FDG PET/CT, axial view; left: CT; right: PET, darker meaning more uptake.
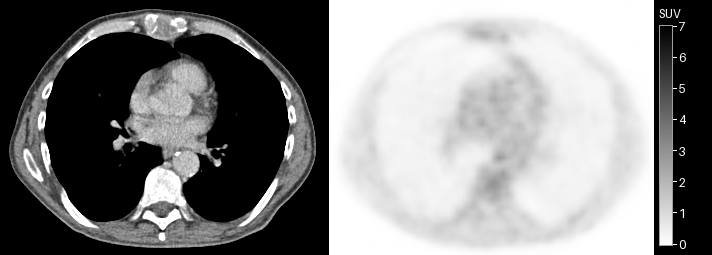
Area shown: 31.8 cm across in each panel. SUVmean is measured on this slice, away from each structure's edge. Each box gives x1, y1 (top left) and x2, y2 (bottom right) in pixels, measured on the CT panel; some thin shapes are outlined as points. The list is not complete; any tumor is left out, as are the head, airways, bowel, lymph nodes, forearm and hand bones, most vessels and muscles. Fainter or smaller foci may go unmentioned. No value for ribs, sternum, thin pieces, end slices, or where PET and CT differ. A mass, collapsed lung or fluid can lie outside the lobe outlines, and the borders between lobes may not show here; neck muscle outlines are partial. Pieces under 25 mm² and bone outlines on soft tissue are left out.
The slice passes through the chest.
| Structure | Location | Uptake |
|---|---|---|
| left lower lobe | x1=183 y1=141 x2=282 y2=221 | SUVmean 0.4 |
| right lower lobe | x1=52 y1=142 x2=162 y2=221 | SUVmean 0.4 |
| right middle lobe | outline 160,59 164,60 143,70 131,85 127,113 117,124 119,132 113,140 74,147 68,143 63,119 72,101 85,94 114,90 137,71 | SUVmean 0.4 |
| left upper lobe | x1=175 y1=34 x2=288 y2=152 | SUVmean 0.4 |
| right upper lobe | outline 112,33 137,34 164,42 176,56 152,61 107,92 85,93 72,100 62,119 65,140 71,149 52,164 45,127 55,79 63,65 80,48 | SUVmean 0.3 |
| myocardium | x1=203 y1=96 x2=213 y2=106 | - |
| left atrium | x1=145 y1=114 x2=205 y2=146 | SUVmean 1.6 |
| right atrium | x1=129 y1=74 x2=150 y2=113 | SUVmean 1.5 |
| right ventricle | x1=165 y1=61 x2=207 y2=93 | SUVmean 1.3 |
| aorta | x1=149 y1=90 x2=188 y2=115 and x1=172 y1=150 x2=199 y2=176 | SUVmean 1.7 |
| left deep back muscles | x1=168 y1=222 x2=210 y2=241 | SUVmean 1.2 |
| right deep back muscles | x1=122 y1=222 x2=156 y2=240 | SUVmean 1.0 |
| right scapula | x1=23 y1=150 x2=42 y2=180 | - |
| sternum | x1=148 y1=22 x2=180 y2=37 | - |
| vertebrae (parts of two levels) | x1=143 y1=168 x2=181 y2=206 and x1=143 y1=213 x2=181 y2=227 and x1=158 y1=233 x2=164 y2=240 | - |
| right ribs | x1=68 y1=36 x2=92 y2=56 and x1=43 y1=84 x2=51 y2=98 and x1=38 y1=113 x2=45 y2=129 and x1=41 y1=144 x2=50 y2=172 and x1=61 y1=191 x2=97 y2=227 and x1=135 y1=201 x2=144 y2=217 | - |
| left ribs | x1=234 y1=39 x2=259 y2=58 and x1=282 y1=82 x2=290 y2=98 and x1=288 y1=107 x2=294 y2=123 and x1=285 y1=136 x2=291 y2=158 and x1=238 y1=181 x2=276 y2=226 and x1=180 y1=200 x2=187 y2=216 | - |